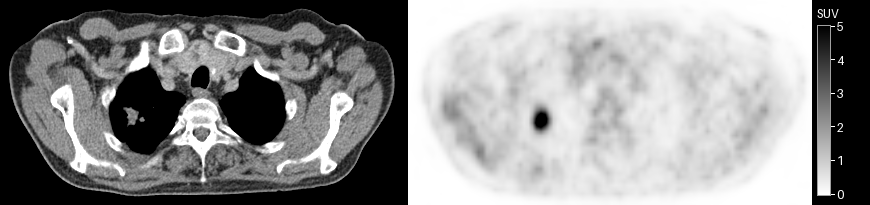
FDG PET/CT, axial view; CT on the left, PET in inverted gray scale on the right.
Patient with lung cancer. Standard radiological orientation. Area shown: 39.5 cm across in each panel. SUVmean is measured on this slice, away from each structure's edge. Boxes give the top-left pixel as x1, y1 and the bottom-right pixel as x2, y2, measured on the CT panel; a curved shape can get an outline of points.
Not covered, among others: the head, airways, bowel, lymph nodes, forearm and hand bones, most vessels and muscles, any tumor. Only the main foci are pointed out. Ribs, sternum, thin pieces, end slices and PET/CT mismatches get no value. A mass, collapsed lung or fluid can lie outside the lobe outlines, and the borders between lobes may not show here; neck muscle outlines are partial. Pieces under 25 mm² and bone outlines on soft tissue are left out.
Lower neck and top of the chest.
Left upper lobe, x1=221 y1=70 x2=283 y2=143, SUVmean 0.4. Right upper lobe, x1=111 y1=68 x2=183 y2=152, SUVmean 0.5. Left thyroid lobe x1=205 y1=42 x2=226 y2=80: SUVmean 1.4. The right thyroid lobe is at x1=180 y1=41 x2=204 y2=74, SUVmean 1.1. Left deep back muscles x1=208 y1=145 x2=239 y2=170: SUVmean 0.6. Right deep back muscles, x1=164 y1=147 x2=197 y2=175, SUVmean 0.8. Left clavicle x1=215 y1=32 x2=249 y2=54: SUVmean 0.8. The right clavicle is at x1=157 y1=30 x2=183 y2=53, SUVmean 1.2. The left scapula is at outline 339,91 351,99 352,106 341,116 329,148 328,155 335,166 322,172 316,159 298,168 280,169 282,161 298,164 303,155 309,155 319,146 329,125 331,97, SUVmean 1.0. The right scapula is at outline 63,86 72,90 73,125 84,149 104,164 109,158 116,158 121,172 116,172 111,165 103,171 98,171 93,164 88,164 84,171 72,166 74,145 62,113 51,103 52,95, SUVmean 1.2. The vertebrae (parts of two levels) are at x1=183 y1=99 x2=219 y2=120 and outline 188,122 199,124 191,130 197,141 203,142 211,134 211,128 204,124 214,124 223,135 233,139 234,144 220,141 212,144 203,155 203,164 191,144 172,144 186,130, SUVmean 1.4. The right ribs are at x1=127 y1=44 x2=148 y2=72 and x1=103 y1=90 x2=114 y2=107 and x1=172 y1=117 x2=184 y2=132 and x1=106 y1=133 x2=120 y2=150. Left ribs: x1=255 y1=62 x2=279 y2=80 and x1=286 y1=101 x2=296 y2=118 and x1=218 y1=118 x2=236 y2=135 and x1=257 y1=142 x2=282 y2=152.
Focal uptake in the right lung field, in or next to the right upper lobe, at x1=125 y1=109 x2=141 y2=130: peak above SUV 5, the top of the scale.